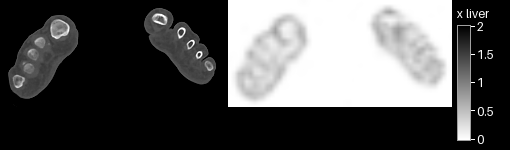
18F-FDG PET/CT, axial view (bone window); CT on the left, PET in inverted gray scale on the right.
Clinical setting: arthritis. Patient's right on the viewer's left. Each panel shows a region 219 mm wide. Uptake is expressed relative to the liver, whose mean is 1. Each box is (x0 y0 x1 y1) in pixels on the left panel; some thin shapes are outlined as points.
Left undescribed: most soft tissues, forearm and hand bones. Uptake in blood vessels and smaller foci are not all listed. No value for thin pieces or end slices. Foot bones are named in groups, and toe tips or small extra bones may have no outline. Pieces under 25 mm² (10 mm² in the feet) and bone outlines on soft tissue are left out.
The slice passes through the ankles or feet.
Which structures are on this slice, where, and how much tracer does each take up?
Right metatarsal and toe bones (22 36 47 73) and (50 19 69 38) and (13 74 24 87): mean uptake 0.2 times the liver's. Left toe bones: (153 13 167 26) and (177 27 186 38) and (187 39 195 49) and (205 62 212 70) and (196 51 202 58).